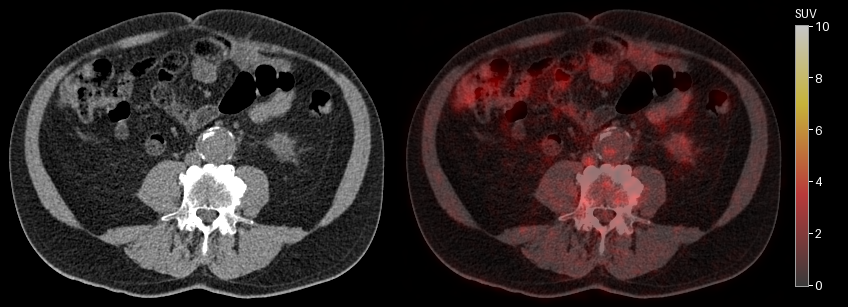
[18F]FDG PET/CT, axial view; left: CT; right: fused PET/CT.
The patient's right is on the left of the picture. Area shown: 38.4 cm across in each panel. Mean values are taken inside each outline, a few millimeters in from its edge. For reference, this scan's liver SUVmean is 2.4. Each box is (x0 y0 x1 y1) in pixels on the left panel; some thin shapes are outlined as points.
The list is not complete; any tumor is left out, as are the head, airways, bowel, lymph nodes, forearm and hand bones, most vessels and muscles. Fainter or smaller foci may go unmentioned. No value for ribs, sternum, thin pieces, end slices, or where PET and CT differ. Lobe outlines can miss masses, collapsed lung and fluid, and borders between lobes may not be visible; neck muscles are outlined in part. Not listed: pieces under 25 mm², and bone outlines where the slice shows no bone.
Abdomen.
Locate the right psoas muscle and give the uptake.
At (143 161 181 210); mean SUV 1.2.
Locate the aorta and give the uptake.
At (199 128 235 161); mean SUV 1.5, below the liver.
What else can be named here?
Vertebrae (parts of two levels): (162 164 253 250) and (186 224 193 230) and (220 228 225 233); mean SUV 1.9
Left psoas muscle: (242 167 267 215); mean SUV 0.9
Left paraspinal muscles: (212 228 276 277); mean SUV 0.9
IVC: (185 151 199 163)
Left kidney: (269 134 290 153)
Right paraspinal muscles: (129 227 199 273); mean SUV 0.9